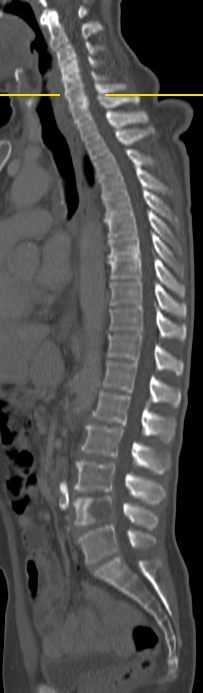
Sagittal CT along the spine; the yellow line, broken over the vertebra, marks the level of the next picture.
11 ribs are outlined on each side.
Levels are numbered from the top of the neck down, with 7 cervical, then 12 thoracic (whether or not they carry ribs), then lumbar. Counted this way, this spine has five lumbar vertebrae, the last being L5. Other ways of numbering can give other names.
The line crosses the C6 vertebral body.
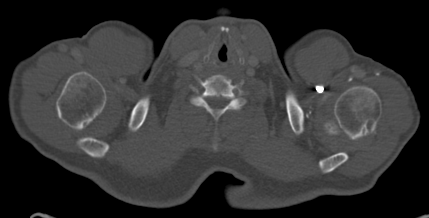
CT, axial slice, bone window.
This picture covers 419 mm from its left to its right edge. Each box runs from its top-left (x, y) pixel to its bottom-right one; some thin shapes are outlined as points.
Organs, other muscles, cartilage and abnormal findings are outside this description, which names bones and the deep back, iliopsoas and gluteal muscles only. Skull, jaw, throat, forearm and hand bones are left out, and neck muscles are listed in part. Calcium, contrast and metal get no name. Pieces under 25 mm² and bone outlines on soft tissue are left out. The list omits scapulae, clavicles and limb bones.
Labeled structures:
C6 vertebra: (190, 75) to (244, 117) and (190, 86) to (198, 93)
Part of C7: (230, 98) to (245, 105)
Left deep back muscles (part): (222, 113) to (248, 145)
Right deep back muscles (part): (181, 110) to (208, 140)